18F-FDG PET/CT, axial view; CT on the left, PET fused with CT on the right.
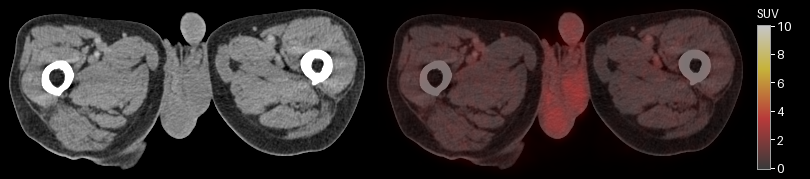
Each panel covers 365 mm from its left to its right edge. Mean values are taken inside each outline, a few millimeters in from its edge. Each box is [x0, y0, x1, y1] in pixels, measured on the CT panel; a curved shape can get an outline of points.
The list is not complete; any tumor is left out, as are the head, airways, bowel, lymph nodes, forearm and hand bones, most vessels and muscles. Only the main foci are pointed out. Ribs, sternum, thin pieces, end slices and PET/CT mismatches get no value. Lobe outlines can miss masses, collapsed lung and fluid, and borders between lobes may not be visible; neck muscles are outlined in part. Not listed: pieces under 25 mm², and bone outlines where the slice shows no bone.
Upper thighs.
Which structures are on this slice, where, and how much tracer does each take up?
Outlined structures:
- Right gluteus maximus: [49, 109, 110, 147]; SUVmean about 0.8
- Left femur: [301, 49, 332, 83]; SUVmean about 0.3
- Right femur: [41, 60, 73, 95]; SUVmean about 0.4